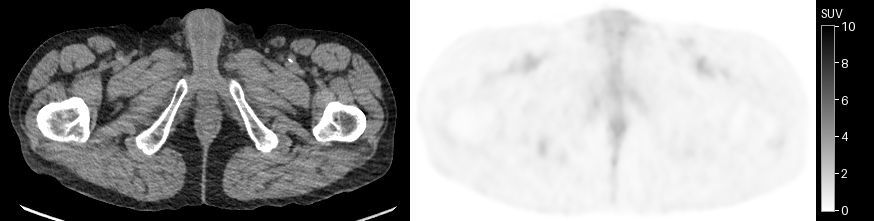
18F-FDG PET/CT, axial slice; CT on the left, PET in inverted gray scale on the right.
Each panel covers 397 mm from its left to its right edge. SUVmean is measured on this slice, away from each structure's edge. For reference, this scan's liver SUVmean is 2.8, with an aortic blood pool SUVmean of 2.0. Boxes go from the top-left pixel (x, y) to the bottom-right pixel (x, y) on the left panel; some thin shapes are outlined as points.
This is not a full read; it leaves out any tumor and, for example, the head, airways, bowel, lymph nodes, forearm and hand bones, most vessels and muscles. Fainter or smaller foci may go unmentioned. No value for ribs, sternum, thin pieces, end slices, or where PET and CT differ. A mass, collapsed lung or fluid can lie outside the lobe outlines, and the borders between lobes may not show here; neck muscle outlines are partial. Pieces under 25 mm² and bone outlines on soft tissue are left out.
Pelvis.
On this slice:
- Left gluteus maximus: (227, 150) to (360, 198); SUVmean about 0.5
- Right gluteus maximus: (42, 145) to (183, 198); SUVmean about 0.5
- Left iliopsoas: (316, 86) to (331, 104)
- Right iliopsoas: (75, 74) to (100, 101); SUVmean about 0.6
- Left inferior pubic (ischiopubic) ramus and ischium: outline (231, 80) (239, 85) (247, 105) (259, 121) (276, 135) (277, 144) (268, 152) (259, 150) (250, 136) (229, 92); SUVmean about 0.6
- Right inferior pubic (ischiopubic) ramus and ischium: outline (183, 79) (186, 91) (166, 136) (156, 151) (147, 154) (138, 147) (136, 137) (161, 116); SUVmean about 0.6
- Left femur: (313, 101) to (366, 141); SUVmean about 0.3
- Right femur: (36, 97) to (89, 141); SUVmean about 0.3